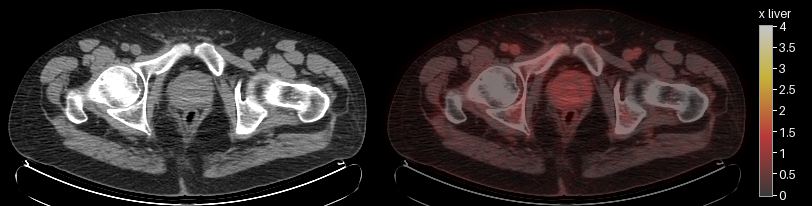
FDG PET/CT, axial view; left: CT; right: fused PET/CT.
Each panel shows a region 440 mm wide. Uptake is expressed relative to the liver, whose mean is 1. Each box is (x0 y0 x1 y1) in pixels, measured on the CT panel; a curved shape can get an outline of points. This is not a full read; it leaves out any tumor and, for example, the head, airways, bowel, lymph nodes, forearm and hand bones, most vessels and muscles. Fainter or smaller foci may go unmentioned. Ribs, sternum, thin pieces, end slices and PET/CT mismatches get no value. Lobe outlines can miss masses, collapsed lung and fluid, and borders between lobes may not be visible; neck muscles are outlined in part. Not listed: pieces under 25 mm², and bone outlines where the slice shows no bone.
Pelvic level.
[{"structure": "left femoral artery", "location": "(255 48 262 56)"}, {"structure": "right femoral artery", "location": "(121 43 128 51)"}, {"structure": "left femoral vein", "location": "(244 50 254 59)"}, {"structure": "right femoral vein", "location": "(130 45 140 54)"}, {"structure": "left gluteus maximus", "location": "(206 130 329 177)", "uptake": "mean uptake 0.2 times the liver's"}, {"structure": "right gluteus maximus", "location": "outline 59,121 90,136 154,154 162,160 163,168 158,173 144,172 78,151 70,147 58,132", "uptake": "mean uptake 0.3 times the liver's"}, {"structure": "right gluteus medius", "location": "(47 85 65 110)", "uptake": "mean uptake 0.4 times the liver's"}, {"structure": "left iliopsoas", "location": "(268 55 295 78)", "uptake": "mean uptake 0.3 times the liver's"}, {"structure": "right iliopsoas", "location": "(91 47 116 61)", "uptake": "mean uptake 0.3 times the liver's"}, {"structure": "left acetabulum and ischium", "location": "(234 82 266 134)", "uptake": "mean uptake 0.3 times the liver's"}, {"structure": "left pubic bone", "location": "(196 44 223 74)", "uptake": "mean uptake 0.3 times the liver's"}, {"structure": "right hip bone", "location": "outline 179,45 185,46 171,65 155,74 147,84 145,120 149,131 146,133 111,116 108,110 130,102 143,84 141,76 129,65 154,60", "uptake": "mean uptake 0.5 times the liver's"}, {"structure": "left femur", "location": "(247 74 328 121)", "uptake": "mean uptake 0.1 times the liver's"}, {"structure": "right femur", "location": "(88 65 140 108) and (66 93 86 122)", "uptake": "mean uptake 0.2 times the liver's"}]